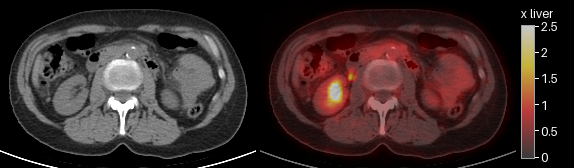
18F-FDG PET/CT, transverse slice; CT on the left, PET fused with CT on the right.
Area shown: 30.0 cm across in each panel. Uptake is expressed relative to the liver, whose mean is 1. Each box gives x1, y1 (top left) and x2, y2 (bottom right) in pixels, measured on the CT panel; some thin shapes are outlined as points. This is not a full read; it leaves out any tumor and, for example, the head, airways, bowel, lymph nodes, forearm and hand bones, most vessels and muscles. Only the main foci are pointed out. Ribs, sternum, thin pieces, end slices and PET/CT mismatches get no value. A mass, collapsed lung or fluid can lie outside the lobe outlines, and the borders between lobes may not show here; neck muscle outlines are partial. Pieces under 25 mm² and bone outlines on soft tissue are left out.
Abdominal level.
Anatomy and uptake:
Left kidney: x1=162 y1=91 x2=177 y2=107
Right kidney: x1=52 y1=75 x2=86 y2=114; mean uptake 1.1 times the liver's
Liver: x1=32 y1=58 x2=40 y2=84
Aorta: x1=125 y1=46 x2=138 y2=58
Left deep back muscles: x1=127 y1=108 x2=176 y2=143; mean uptake 0.3 times the liver's
Right deep back muscles: x1=67 y1=110 x2=117 y2=141; mean uptake 0.3 times the liver's
Left psoas: x1=143 y1=72 x2=154 y2=99
Right psoas: x1=90 y1=72 x2=102 y2=100
Vertebrae (parts of two levels): x1=106 y1=97 x2=112 y2=106 and outline 129,100 132,101 133,105 125,113 123,120 124,132 122,134 120,133 121,120 119,112 111,106 111,103 117,101 124,104
Increased uptake in or close to the right kidney lies at x1=70 y1=83 x2=80 y2=100; peak above 2.5 times the liver's mean, the top of the scale.